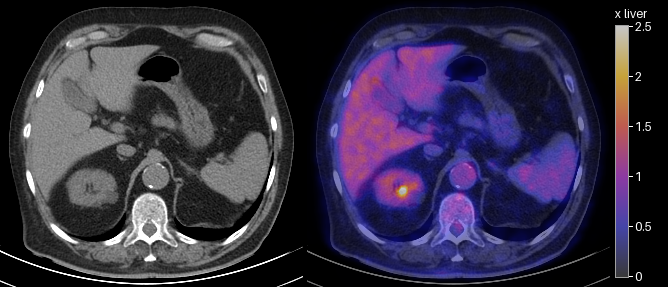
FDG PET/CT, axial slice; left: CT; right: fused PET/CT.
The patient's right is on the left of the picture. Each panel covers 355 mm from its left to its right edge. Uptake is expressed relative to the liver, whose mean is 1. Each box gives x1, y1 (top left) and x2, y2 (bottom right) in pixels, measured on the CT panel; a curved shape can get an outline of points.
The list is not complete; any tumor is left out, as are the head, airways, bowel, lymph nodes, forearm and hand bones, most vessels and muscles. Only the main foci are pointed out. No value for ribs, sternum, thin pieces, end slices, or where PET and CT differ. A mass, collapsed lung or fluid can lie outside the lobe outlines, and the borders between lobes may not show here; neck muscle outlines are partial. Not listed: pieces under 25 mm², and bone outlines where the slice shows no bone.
Lower chest and upper abdomen.
Structures:
Left adrenal: x1=178 y1=159 x2=196 y2=173
Right adrenal: x1=116 y1=155 x2=126 y2=160
Gallbladder: x1=63 y1=78 x2=92 y2=110; about 0.8 x liver
Right kidney: x1=68 y1=169 x2=114 y2=205; about 1.3 x liver
Liver: x1=32 y1=45 x2=159 y2=191; here 1.1 times the whole liver's mean
Lower lobe of the left lung: outline 261,193 259,204 251,217 226,236 211,240 188,236 180,231 175,220 187,228 231,228 256,203
Lower lobe of the right lung: outline 123,218 121,227 114,236 105,238 104,240 87,240 83,238 99,236 100,234 109,232
Pancreas: x1=152 y1=113 x2=174 y2=128
Spleen: x1=201 y1=132 x2=268 y2=201; about 0.7 x liver
Stomach with its contents: x1=134 y1=54 x2=213 y2=147; about 0.4 x liver
Aorta: x1=142 y1=164 x2=168 y2=188; about 0.8 x liver
IVC: x1=116 y1=143 x2=135 y2=155
Portal or splenic vein: x1=110 y1=122 x2=124 y2=132
Left paraspinal muscles: x1=156 y1=245 x2=202 y2=263; about 0.3 x liver
Right paraspinal muscles: x1=94 y1=244 x2=144 y2=261; about 0.3 x liver
Vertebrae (parts of two levels): x1=124 y1=194 x2=176 y2=246 and x1=145 y1=255 x2=154 y2=260; about 0.8 x liver
Right ribs: x1=36 y1=80 x2=43 y2=96 and x1=24 y1=123 x2=29 y2=137 and x1=26 y1=171 x2=34 y2=193 and x1=51 y1=224 x2=76 y2=243 and x1=103 y1=233 x2=123 y2=244
Left ribs: x1=258 y1=77 x2=266 y2=91 and x1=271 y1=117 x2=276 y2=130 and x1=266 y1=166 x2=274 y2=189 and x1=223 y1=225 x2=247 y2=244 and x1=179 y1=234 x2=197 y2=243
On PET there is increased uptake at x1=91 y1=187 x2=99 y2=195, in or next to the right kidney (peak above the display maximum of 2.5 x liver).